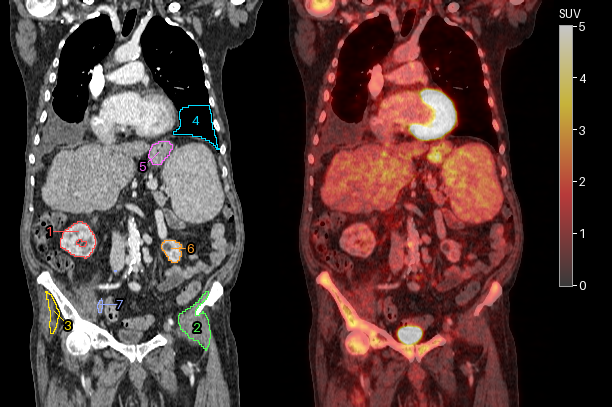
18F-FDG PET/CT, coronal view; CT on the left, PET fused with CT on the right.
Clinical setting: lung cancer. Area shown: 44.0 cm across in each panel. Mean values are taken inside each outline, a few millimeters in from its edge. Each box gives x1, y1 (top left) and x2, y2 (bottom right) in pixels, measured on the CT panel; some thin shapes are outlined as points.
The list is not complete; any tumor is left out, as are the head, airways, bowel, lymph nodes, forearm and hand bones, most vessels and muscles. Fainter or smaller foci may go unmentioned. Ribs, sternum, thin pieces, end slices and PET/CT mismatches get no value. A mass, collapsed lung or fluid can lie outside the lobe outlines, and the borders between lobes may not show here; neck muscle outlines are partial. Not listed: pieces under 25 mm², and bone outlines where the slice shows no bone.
The plane lies in the middle of the trunk.
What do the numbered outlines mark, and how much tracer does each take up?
1: right kidney, mean SUV 1.7, similar to the liver
2: left iliopsoas muscle, mean SUV 0.9
3: right gluteus minimus, mean SUV 0.7
4: lower lobe of the left lung
5: stomach with its contents
6: left kidney, mean SUV 1.4, below the liver
7: right iliac vein
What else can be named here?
Bladder: x1=118 y1=330 x2=142 y2=344; peak above the display maximum of SUV 5
Liver: x1=41 y1=143 x2=149 y2=213
Middle lobe of the right lung: x1=52 y1=88 x2=87 y2=123
Upper lobe of the left lung: x1=140 y1=17 x2=208 y2=110; mean SUV 0.4, well below the liver
Upper lobe of the right lung: x1=52 y1=15 x2=113 y2=95; mean SUV 0.4, well below the liver
Pancreas: x1=152 y1=191 x2=165 y2=205 and x1=147 y1=178 x2=156 y2=188; mean SUV 1.6, below the liver
Spleen: x1=163 y1=144 x2=223 y2=222
Heart muscle: outline 147,90 161,92 172,101 174,107 174,125 160,136 140,136 134,130 136,128 143,131 153,131 154,129 162,128 166,123 166,113 163,105 154,98 144,98; above the display maximum of SUV 5
Left atrium: x1=104 y1=92 x2=141 y2=125; mean SUV 1.9, similar to the liver
Right atrium: x1=91 y1=114 x2=114 y2=134; mean SUV 1.6, below the liver
Left ventricle: x1=135 y1=99 x2=165 y2=130; mean SUV 4.2, well above the liver
Aorta: x1=127 y1=216 x2=139 y2=260 and x1=115 y1=45 x2=139 y2=61; mean SUV 1.6, below the liver
Left common iliac artery: x1=136 y1=261 x2=142 y2=271
Left external iliac or femoral artery: x1=168 y1=319 x2=172 y2=323
Right iliac artery: x1=99 y1=281 x2=119 y2=288
Right common iliac artery: x1=123 y1=261 x2=134 y2=278
Left external iliac or femoral vein: x1=163 y1=323 x2=170 y2=331
IVC: x1=109 y1=229 x2=123 y2=267 and x1=95 y1=133 x2=115 y2=147; mean SUV 1.3, below the liver
Portal or splenic vein: x1=147 y1=184 x2=151 y2=187
Pulmonary artery: x1=105 y1=62 x2=142 y2=83; mean SUV 1.7, similar to the liver
Right gluteus medius: x1=39 y1=304 x2=47 y2=329; mean SUV 0.7
Right iliopsoas muscle: x1=58 y1=281 x2=95 y2=320 and x1=65 y1=358 x2=78 y2=372; mean SUV 1.3
Left pubis: x1=137 y1=334 x2=167 y2=361; mean SUV 2.6
Left iliac bone: outline 213,281 219,281 222,287 219,297 212,302 212,305 205,303 200,312 196,314 199,306 207,299 213,286; mean SUV 2.1
Right iliac bone, acetabulum and pubis: outline 45,270 47,270 49,277 59,292 83,321 88,321 106,330 118,343 133,345 133,361 130,361 123,353 108,344 101,348 95,348 84,335 73,333 68,329 65,317 55,296 41,282 37,282 38,276; mean SUV 2.5
Left clavicle: x1=169 y1=2 x2=178 y2=12
Right clavicle: x1=84 y1=0 x2=92 y2=5
Right femur: x1=66 y1=332 x2=89 y2=355; mean SUV 2.5
Left humerus: x1=230 y1=0 x2=244 y2=5
Right humerus: x1=26 y1=0 x2=54 y2=18; mean SUV 2.4
Right scapula: x1=63 y1=0 x2=65 y2=3
Right ribs: x1=88 y1=13 x2=98 y2=18 and x1=70 y1=24 x2=78 y2=31 and x1=59 y1=41 x2=64 y2=48 and x1=53 y1=58 x2=57 y2=67 and x1=49 y1=73 x2=54 y2=82 and x1=45 y1=90 x2=48 y2=100 and x1=40 y1=111 x2=45 y2=121 and x1=34 y1=135 x2=38 y2=143 and x1=29 y1=154 x2=33 y2=162 and x1=30 y1=176 x2=33 y2=183 and x1=30 y1=204 x2=31 y2=209
Left ribs: x1=166 y1=19 x2=177 y2=25 and x1=187 y1=32 x2=193 y2=38 and x1=199 y1=49 x2=203 y2=55 and x1=202 y1=64 x2=207 y2=72 and x1=204 y1=81 x2=209 y2=87 and x1=209 y1=98 x2=212 y2=106 and x1=213 y1=120 x2=219 y2=130 and x1=220 y1=144 x2=224 y2=153 and x1=223 y1=165 x2=226 y2=175